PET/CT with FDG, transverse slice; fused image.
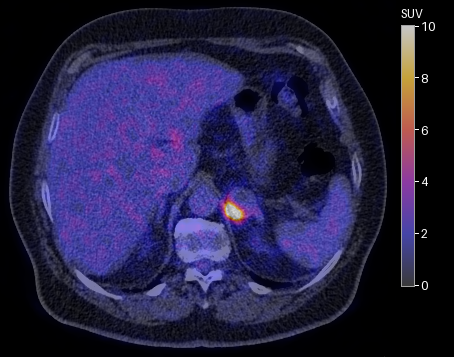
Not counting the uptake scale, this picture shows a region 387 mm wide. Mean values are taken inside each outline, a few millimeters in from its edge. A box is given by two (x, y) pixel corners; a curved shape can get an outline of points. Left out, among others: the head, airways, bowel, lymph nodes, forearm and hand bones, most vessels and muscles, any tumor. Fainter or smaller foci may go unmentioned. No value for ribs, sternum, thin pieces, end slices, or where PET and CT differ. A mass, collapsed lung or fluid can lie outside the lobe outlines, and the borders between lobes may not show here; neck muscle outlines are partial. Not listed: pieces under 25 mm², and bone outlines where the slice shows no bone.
Abdominal level.
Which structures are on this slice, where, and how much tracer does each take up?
Right adrenal gland at (154, 197)-(165, 227). Left kidney: (254, 233)-(268, 252). The liver is at (49, 52)-(243, 275), SUVmean 2.3. Left lower lobe at (252, 274)-(274, 284). Spleen (275, 174)-(353, 267): SUVmean 2.1. Stomach, (229, 86)-(276, 184), SUVmean 1.0. The aorta is at (189, 188)-(217, 215), SUVmean 2.1. The inferior vena cava is at (157, 173)-(180, 193), SUVmean 2.1. The portal and splenic vein is at (284, 196)-(310, 215). The left deep back muscles are at (212, 283)-(274, 319), SUVmean 0.8. Right deep back muscles, (127, 285)-(197, 319), SUVmean 0.9. Vertebrae (parts of two levels): (181, 219)-(223, 235) and (180, 248)-(228, 261) and (186, 270)-(220, 292). Right ribs: (50, 116)-(59, 140) and (42, 180)-(49, 211) and (77, 270)-(111, 296) and (146, 286)-(162, 294). The left ribs are at (327, 99)-(336, 108) and (352, 153)-(359, 181) and (304, 247)-(341, 287) and (250, 284)-(271, 292).
There is a focus of increased uptake in the lower chest or upper abdomen, left of the midline (peak above SUV 10, the top of the scale), at (221, 196)-(246, 223).